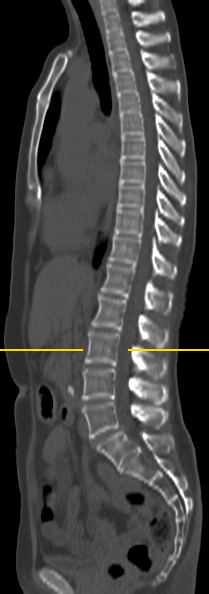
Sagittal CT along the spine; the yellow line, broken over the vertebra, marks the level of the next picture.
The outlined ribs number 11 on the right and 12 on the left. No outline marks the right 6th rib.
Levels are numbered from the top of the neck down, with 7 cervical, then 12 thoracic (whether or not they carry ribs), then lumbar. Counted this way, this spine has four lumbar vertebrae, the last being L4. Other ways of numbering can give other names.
The line crosses the L2 vertebral body.
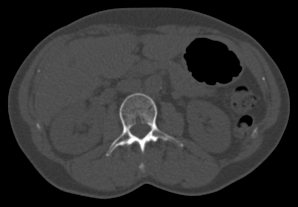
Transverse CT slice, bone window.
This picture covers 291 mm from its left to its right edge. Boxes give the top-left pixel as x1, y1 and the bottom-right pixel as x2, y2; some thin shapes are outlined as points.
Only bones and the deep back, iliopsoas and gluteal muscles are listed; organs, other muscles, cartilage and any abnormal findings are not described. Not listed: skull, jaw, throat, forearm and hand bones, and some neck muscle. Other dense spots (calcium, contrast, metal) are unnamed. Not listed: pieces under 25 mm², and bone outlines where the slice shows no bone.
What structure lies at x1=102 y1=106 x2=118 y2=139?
Right psoas.
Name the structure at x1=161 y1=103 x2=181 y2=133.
Left psoas.
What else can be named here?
L2 vertebra: outline 134,92 152,98 160,111 155,120 156,127 178,139 181,146 175,139 159,137 148,140 142,151 134,141 119,144 107,153 124,129 119,106
Right deep back muscles: x1=73 y1=149 x2=138 y2=187
Left deep back muscles: x1=149 y1=145 x2=214 y2=184